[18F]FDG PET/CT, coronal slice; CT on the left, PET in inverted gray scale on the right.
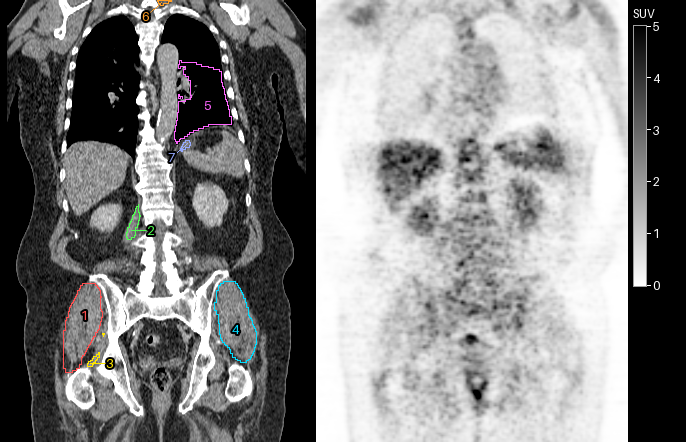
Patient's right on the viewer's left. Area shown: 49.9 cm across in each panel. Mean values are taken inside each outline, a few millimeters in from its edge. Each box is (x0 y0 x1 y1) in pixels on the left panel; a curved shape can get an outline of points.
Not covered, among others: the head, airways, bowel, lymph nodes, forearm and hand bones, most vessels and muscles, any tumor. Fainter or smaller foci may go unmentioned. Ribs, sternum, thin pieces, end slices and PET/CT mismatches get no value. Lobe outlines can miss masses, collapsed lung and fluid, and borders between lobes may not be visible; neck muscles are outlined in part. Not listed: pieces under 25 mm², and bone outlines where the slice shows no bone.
The plane lies in the back part of the trunk.
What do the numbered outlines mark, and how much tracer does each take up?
1: right gluteus medius, SUVmean 1.1
2: right psoas, SUVmean 2.0
3: right gluteus minimus
4: left gluteus medius, SUVmean 0.9
5: left lower lobe, SUVmean 0.5
6: left deep back muscles
7: stomach
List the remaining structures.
Left kidney: (192 184 227 226); SUVmean 2.6
Right kidney: (90 204 121 229); SUVmean 2.8
Liver: (65 142 128 214); SUVmean 2.4 outside the foci
Right lower lobe: (66 66 139 156); SUVmean 0.8
Left upper lobe: (162 15 220 70); SUVmean 0.5
Right upper lobe: (75 17 138 87); SUVmean 0.6
Spleen: (182 131 243 177); SUVmean 2.9
Aorta: (157 43 177 141); SUVmean 1.7
Pulmonary artery: (182 77 187 87)
Right deep back muscles: (124 0 142 5)
Left gluteus minimus: (219 348 223 351)
Left psoas: (176 208 191 241); SUVmean 1.5
Left ilium and ischium: outline 216,270 227,270 227,274 217,283 210,303 210,330 207,344 212,352 213,364 205,376 206,389 199,395 198,400 193,403 190,409 181,413 179,405 190,389 194,358 202,340 200,333 194,330 196,290; SUVmean 1.8
Right ilium, acetabulum and ischium: outline 94,273 104,273 121,292 121,308 125,315 123,323 126,329 122,330 118,335 116,344 125,363 129,389 135,402 142,406 142,415 135,415 130,411 129,406 116,392 115,384 112,380 107,379 98,370 110,341 108,340 108,307 99,285 90,280 90,275; SUVmean 1.6
Sacrum: (122 288 195 329); SUVmean 2.3
Left femur: (225 365 251 402); SUVmean 0.6
Right femur: (66 369 93 409); SUVmean 0.6
Left scapula: (220 2 248 23); SUVmean 1.4
Right scapula: outline 58,0 66,0 67,5 71,7 80,6 83,2 87,2 85,5 73,10 65,19 65,31 62,38 54,35 55,28 58,28 63,21 63,13; SUVmean 1.4
Vertebrae (parts of 16 levels): (141 0 156 6) and (122 4 144 18) and (155 4 172 18) and (147 22 156 25) and (139 28 159 44) and (139 43 156 57) and (141 58 153 66) and (136 92 144 98) and (136 99 144 106) and (138 110 148 117) and (140 116 152 130) and (139 131 159 149) and (135 148 170 169) and (136 167 170 186) and (136 187 172 209) and (143 210 171 224) and (134 232 154 263) and (162 232 180 259) and (141 251 154 280) and (162 251 177 278) and (185 257 190 261) and (166 268 191 289) and (139 272 153 291); SUVmean 2.4
Right ribs: (108 6 126 14) and (135 24 138 33) and (82 28 90 36) and (72 47 76 53) and (69 62 74 70) and (68 81 72 89) and (66 99 70 109) and (65 118 68 128) and (62 142 65 153) and (60 169 64 181) and (63 199 67 209)
Left ribs: (170 6 198 16) and (160 24 162 31) and (210 26 217 33) and (219 41 225 48) and (222 54 227 63) and (224 71 229 80) and (228 88 232 98) and (232 109 236 119) and (238 131 243 143) and (244 159 248 169) and (246 193 249 205)
On PET there is increased uptake at (104 214 111 216), in or next to the right kidney (peak above SUV 5, the top of the scale).
Focal uptake in the liver, at (84 155 95 162): peak above SUV 5, the top of the scale. There is a focus of increased uptake in the liver (peak SUV 4.9 in this picture), at (97 152 120 177). There is a focus of increased uptake in the liver (peak SUV 4.7 in this picture), at (96 150 104 158). There is a focus of increased uptake in the liver (peak SUV 4.6 in this picture), at (67 150 75 154). Focal uptake in the liver, at (73 161 79 166): peak SUV 4.6 in this picture. There is a focus of increased uptake in the liver (peak SUV 4.2 in this picture), at (66 165 70 168).
There is also increased uptake at (155 390 164 400), (151 335 159 342) and (165 382 169 389) (brightest of these: peak above SUV 5, the top of the scale), outside the named organs.